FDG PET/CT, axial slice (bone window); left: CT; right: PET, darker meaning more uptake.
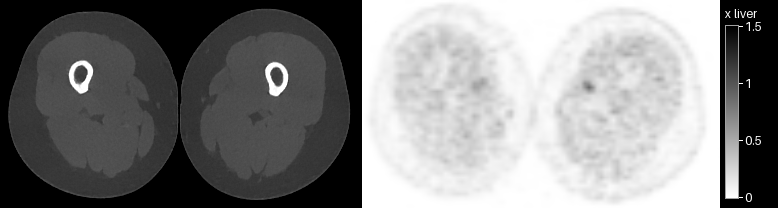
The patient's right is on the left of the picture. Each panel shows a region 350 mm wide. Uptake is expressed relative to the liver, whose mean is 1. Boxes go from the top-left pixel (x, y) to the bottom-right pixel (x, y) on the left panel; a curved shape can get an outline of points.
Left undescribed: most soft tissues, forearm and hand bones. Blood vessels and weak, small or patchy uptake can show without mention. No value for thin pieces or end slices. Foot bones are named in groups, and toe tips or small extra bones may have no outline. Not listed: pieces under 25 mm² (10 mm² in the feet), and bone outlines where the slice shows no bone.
Thigh level.
| Structure | Location | Uptake |
|---|---|---|
| left femur | (266, 60) to (289, 95) | mean uptake 0.2 times the liver's |
| right femur | (68, 58) to (93, 94) | mean uptake 0.2 times the liver's |